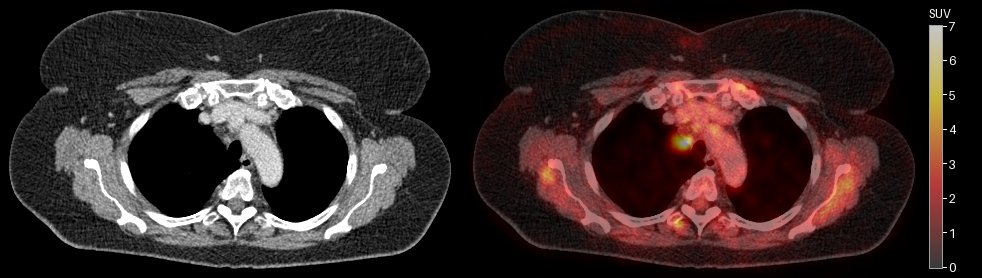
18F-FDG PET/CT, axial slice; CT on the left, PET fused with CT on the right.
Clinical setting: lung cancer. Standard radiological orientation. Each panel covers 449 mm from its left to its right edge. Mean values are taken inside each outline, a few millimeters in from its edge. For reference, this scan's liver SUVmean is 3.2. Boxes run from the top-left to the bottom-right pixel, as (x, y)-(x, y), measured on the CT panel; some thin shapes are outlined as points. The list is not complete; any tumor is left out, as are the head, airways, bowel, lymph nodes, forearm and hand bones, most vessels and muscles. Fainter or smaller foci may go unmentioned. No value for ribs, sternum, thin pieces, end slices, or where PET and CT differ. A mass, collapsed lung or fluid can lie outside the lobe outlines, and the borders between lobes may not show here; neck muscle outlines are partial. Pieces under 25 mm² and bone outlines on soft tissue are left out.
Thoracic level.
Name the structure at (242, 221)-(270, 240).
Left deep back muscles, SUVmean about 1.8.
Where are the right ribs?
At (176, 88)-(196, 109) and (129, 115)-(147, 137) and (122, 164)-(135, 194) and outline (209, 207) (211, 209) (201, 220) (175, 226) (160, 223) (148, 214) (183, 218).
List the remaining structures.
Right deep back muscles: (199, 219)-(230, 238); SUVmean about 2.2
Right upper lobe: (129, 105)-(238, 215); SUVmean about 0.5 outside the focus, well below the liver
Right clavicle: (208, 93)-(218, 102)
Aorta: (242, 128)-(282, 184); SUVmean about 2.1, below the liver
Left ribs: (278, 91)-(301, 109) and (323, 108)-(341, 129) and (347, 155)-(355, 183) and outline (331, 207) (335, 209) (321, 223) (301, 231) (272, 225) (263, 214) (266, 212) (283, 221) (302, 222)
Right scapula: outline (87, 159) (95, 160) (98, 164) (104, 190) (128, 213) (144, 223) (145, 228) (142, 231) (133, 223) (118, 222) (121, 211) (102, 191) (96, 171) (85, 166)
Left lower lobe: (277, 213)-(302, 220)
Vertebrae (parts of two levels): (222, 173)-(252, 200) and (219, 205)-(229, 209) and (242, 207)-(255, 212) and outline (219, 208) (220, 210) (229, 210) (230, 214) (234, 216) (239, 216) (245, 212) (253, 212) (254, 210) (255, 212) (249, 218) (246, 218) (234, 232) (233, 224) (219, 212) and (203, 213)-(218, 223) and (257, 218)-(269, 226); SUVmean about 2.3
Sternum: (212, 79)-(264, 96)
Left upper lobe: (263, 108)-(346, 218); SUVmean about 0.5, well below the liver
Left scapula: outline (379, 164) (384, 164) (386, 168) (374, 177) (369, 196) (350, 214) (347, 220) (349, 229) (327, 237) (326, 231) (338, 224) (368, 194) (372, 170)
Left clavicle: (258, 95)-(266, 104)
There is a focus of increased uptake at the edge of the right upper lobe (peak over SUV 7, where the scale ends), at (211, 137)-(227, 148).